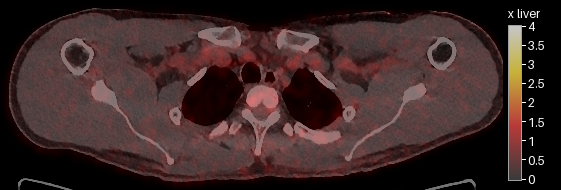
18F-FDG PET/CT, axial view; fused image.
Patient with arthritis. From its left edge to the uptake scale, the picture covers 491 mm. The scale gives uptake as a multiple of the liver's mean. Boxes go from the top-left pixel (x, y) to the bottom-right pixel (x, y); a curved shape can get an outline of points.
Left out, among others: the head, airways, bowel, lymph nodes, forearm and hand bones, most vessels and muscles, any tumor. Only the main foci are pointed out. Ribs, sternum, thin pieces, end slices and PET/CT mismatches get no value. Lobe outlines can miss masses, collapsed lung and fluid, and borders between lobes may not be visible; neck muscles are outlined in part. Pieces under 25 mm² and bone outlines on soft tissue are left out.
Level of the thoracic inlet.
The left upper lobe is at (281, 67) to (343, 129), mean uptake 0.2 times the liver's. Right upper lobe (178, 66) to (243, 126): mean uptake 0.2 times the liver's. The left deep back muscles are at (265, 128) to (294, 156), mean uptake 0.4 times the liver's. Right deep back muscles (223, 127) to (254, 155): mean uptake 0.4 times the liver's. Left clavicle (278, 30) to (317, 49): mean uptake 0.3 times the liver's. Right clavicle, (200, 27) to (240, 46), mean uptake 0.3 times the liver's. The left humerus is at (428, 36) to (457, 69), mean uptake 0.1 times the liver's. The right humerus is at (60, 38) to (93, 74), mean uptake 0.2 times the liver's. Left scapula: outline (415, 86) (423, 86) (424, 94) (417, 100) (409, 101) (391, 124) (362, 141) (352, 153) (352, 157) (347, 158) (361, 139) (393, 120) (401, 108) (404, 93). The right scapula is at outline (97, 84) (114, 93) (117, 106) (134, 131) (159, 145) (173, 159) (171, 163) (167, 163) (166, 156) (154, 144) (138, 137) (120, 112) (95, 100) (92, 89), mean uptake 0.3 times the liver's. Vertebrae (parts of two levels) (246, 87) to (278, 108) and (244, 110) to (251, 114) and (270, 112) to (278, 117) and outline (243, 113) (252, 116) (261, 124) (269, 118) (278, 116) (263, 135) (259, 155) (255, 154) (255, 129) and (230, 121) to (243, 134) and (281, 122) to (292, 135): mean uptake 0.8 times the liver's. Right ribs: (188, 68) to (205, 86) and (169, 108) to (181, 124) and (206, 122) to (228, 137). The left ribs are at (314, 71) to (335, 89) and (343, 107) to (355, 121) and (293, 122) to (339, 143).